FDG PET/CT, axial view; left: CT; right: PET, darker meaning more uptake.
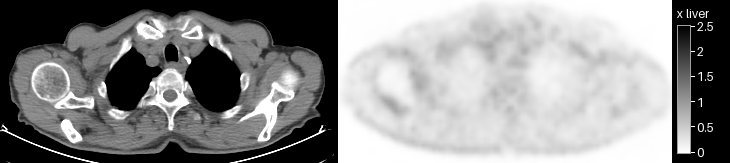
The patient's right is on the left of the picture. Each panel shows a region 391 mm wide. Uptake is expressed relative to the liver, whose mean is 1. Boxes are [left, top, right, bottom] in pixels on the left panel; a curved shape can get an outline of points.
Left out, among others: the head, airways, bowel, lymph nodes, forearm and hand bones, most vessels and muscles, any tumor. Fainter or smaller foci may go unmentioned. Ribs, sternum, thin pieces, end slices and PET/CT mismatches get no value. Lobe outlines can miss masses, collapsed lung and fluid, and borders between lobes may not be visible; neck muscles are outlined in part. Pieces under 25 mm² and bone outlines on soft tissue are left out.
Level of the thoracic inlet.
[{"structure": "upper lobe of the left lung", "location": "[186, 46, 238, 110]", "uptake": "about 0.2 x liver"}, {"structure": "upper lobe of the right lung", "location": "[106, 50, 160, 109]", "uptake": "about 0.2 x liver"}, {"structure": "left lobe of the thyroid", "location": "[171, 38, 184, 49]"}, {"structure": "right lobe of the thyroid", "location": "[156, 39, 170, 53]"}, {"structure": "left paraspinal muscles", "location": "[175, 110, 200, 131]", "uptake": "about 0.3 x liver"}, {"structure": "right paraspinal muscles", "location": "[139, 107, 165, 130]", "uptake": "about 0.3 x liver"}, {"structure": "left clavicle", "location": "[182, 23, 203, 39]", "uptake": "about 0.4 x liver"}, {"structure": "right clavicle", "location": "[136, 21, 162, 38]", "uptake": "about 0.6 x liver"}, {"structure": "left humerus", "location": "[276, 69, 298, 89]"}, {"structure": "right humerus", "location": "[32, 62, 69, 103]", "uptake": "about 0.2 x liver"}, {"structure": "left scapula", "location": "outline 274,82 292,89 294,94 289,100 278,103 277,118 269,137 259,140 266,124 265,116 255,114 244,118 269,93", "uptake": "about 0.3 x liver"}, {"structure": "right scapula", "location": "[54, 91, 93, 110] and [60, 119, 81, 141]", "uptake": "about 0.3 x liver"}, {"structure": "sternum", "location": "[150, 18, 164, 31] and [180, 18, 192, 30]"}, {"structure": "vertebrae (parts of two levels)", "location": "[157, 69, 180, 81] and outline 177,80 181,81 182,94 188,102 173,114 170,129 166,112 158,105 145,103 156,95 159,83"}, {"structure": "right ribs", "location": "[110, 42, 129, 68] and [99, 83, 106, 97] and [145, 83, 156, 96] and [110, 110, 128, 118]"}, {"structure": "left ribs", "location": "[210, 38, 230, 58] and [240, 74, 248, 91] and [185, 82, 191, 93] and [223, 106, 239, 117]"}]